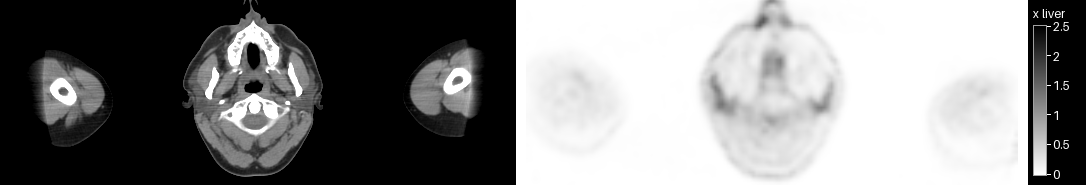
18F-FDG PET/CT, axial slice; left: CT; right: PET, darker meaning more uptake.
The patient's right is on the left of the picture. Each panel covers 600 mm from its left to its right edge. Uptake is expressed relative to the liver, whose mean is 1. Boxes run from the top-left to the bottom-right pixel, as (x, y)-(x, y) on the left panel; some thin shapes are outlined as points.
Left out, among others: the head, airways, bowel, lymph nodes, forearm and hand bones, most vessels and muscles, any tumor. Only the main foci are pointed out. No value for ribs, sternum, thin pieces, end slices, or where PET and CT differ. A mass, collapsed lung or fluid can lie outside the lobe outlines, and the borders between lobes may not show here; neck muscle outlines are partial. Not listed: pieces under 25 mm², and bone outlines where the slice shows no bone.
Level of the upper cervical spine.
Left humerus, (444, 68)-(470, 94), mean uptake 0.2 times the liver's. Right humerus (51, 78)-(75, 104): mean uptake 0.3 times the liver's. Cervical vertebrae (parts of two levels) outline (252, 95) (272, 101) (288, 110) (280, 117) (269, 117) (259, 100) (250, 100) (246, 104) (245, 113) (237, 120) (242, 128) (233, 120) (219, 118) (235, 103) and (249, 102)-(259, 112) and (244, 126)-(268, 132): mean uptake 0.4 times the liver's.
There is a focus of increased uptake at the level of the upper neck, over 4 cm in front of the spine, near the midline (peak uptake 1.6 times the liver's mean), at (241, 17)-(249, 25).